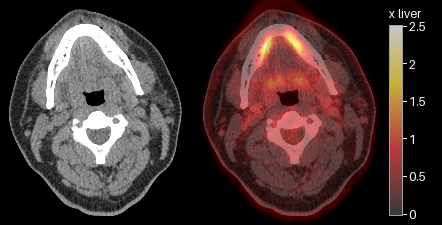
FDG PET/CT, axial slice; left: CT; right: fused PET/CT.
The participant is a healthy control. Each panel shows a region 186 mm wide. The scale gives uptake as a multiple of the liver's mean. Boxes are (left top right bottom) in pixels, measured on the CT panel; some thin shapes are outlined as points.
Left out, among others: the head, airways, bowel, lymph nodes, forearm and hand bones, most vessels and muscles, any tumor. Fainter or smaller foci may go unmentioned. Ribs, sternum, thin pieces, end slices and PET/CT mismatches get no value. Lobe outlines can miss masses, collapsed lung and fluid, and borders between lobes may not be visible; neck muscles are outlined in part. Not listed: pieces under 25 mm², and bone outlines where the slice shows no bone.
Level of the upper cervical spine.
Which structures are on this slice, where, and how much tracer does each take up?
Anatomy and uptake:
- Cervical vertebra: outline 93,112 112,118 114,124 120,122 116,115 121,115 126,121 101,163 97,162 96,154 89,146 74,137 73,127 81,127; mean uptake 0.7 times the liver's
There is a focus of increased uptake at the level of the upper neck, over 4 cm in front of the spine (peak uptake 2.4 times the liver's mean), at (67 37 77 56). Focal uptake at the level of the upper neck, over 4 cm in front of the spine, near the midline, at (92 33 107 52): peak uptake 1.9 times the liver's mean.